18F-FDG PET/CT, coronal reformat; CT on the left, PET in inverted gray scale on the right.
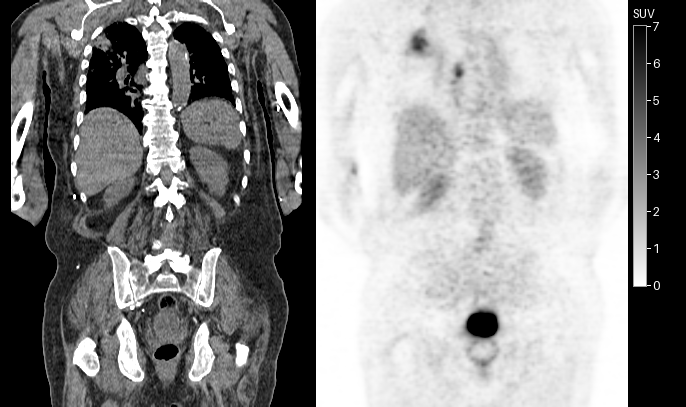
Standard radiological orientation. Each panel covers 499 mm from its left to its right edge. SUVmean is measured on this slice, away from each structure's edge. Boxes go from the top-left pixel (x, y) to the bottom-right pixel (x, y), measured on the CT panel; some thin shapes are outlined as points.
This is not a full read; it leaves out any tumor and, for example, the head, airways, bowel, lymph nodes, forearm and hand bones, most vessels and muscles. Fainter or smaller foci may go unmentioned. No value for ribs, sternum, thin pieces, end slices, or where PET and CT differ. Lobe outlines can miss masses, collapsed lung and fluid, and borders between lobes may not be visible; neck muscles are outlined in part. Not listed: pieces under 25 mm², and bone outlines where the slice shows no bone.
The plane lies in the back part of the trunk.
Urinary bladder: (155, 321) to (166, 329). Left kidney, (190, 146) to (228, 194), SUVmean 2.5, above the liver. Right kidney (103, 178) to (133, 205): SUVmean 3.1, above the liver. Liver, (77, 107) to (142, 194), SUVmean 2.0. Left lower lobe, (177, 36) to (234, 104), SUVmean 0.6, well below the liver. Right lower lobe (85, 83) to (142, 134) and outline (144, 49) (146, 51) (146, 57) (142, 63) (131, 69) (133, 73) (132, 76) (127, 68) (132, 62) (135, 61) (136, 58) (141, 55) and (130, 79) to (140, 89): SUVmean 0.9, below the liver. Right middle lobe at (86, 77) to (115, 95). Left upper lobe (173, 23) to (209, 38): SUVmean 0.9, below the liver. Right upper lobe, (87, 23) to (145, 80), SUVmean 1.0 away from the focus, below the liver. The spleen is at (181, 99) to (240, 149), SUVmean 1.6, below the liver. The aorta is at (168, 41) to (190, 108), SUVmean 1.8, similar to the liver. The left deep back muscles are at (171, 197) to (208, 252) and (158, 0) to (177, 14), SUVmean 0.8. The right deep back muscles are at (130, 203) to (163, 256) and (132, 0) to (150, 14), SUVmean 0.8. Left gluteus maximus at (236, 384) to (248, 402) and (256, 332) to (265, 348). Right gluteus maximus at (70, 308) to (75, 318). The left gluteus medius is at (216, 257) to (258, 331), SUVmean 0.5. The right gluteus medius is at (71, 251) to (111, 338), SUVmean 0.6. Left hip bone, (188, 323) to (213, 380), SUVmean 0.9. The left ilium is at (196, 248) to (220, 305), SUVmean 1.2. Right hip bone, (117, 319) to (142, 382), SUVmean 0.9. Right ilium, (108, 246) to (133, 308), SUVmean 1.2. The sacrum is at (129, 261) to (181, 299) and (169, 263) to (199, 299), SUVmean 1.5. The left femur is at (235, 343) to (248, 367), SUVmean 0.4. Right femur (73, 338) to (98, 376): SUVmean 0.4. Left humerus, (275, 81) to (297, 128), SUVmean 0.5. Right humerus (10, 99) to (31, 177): SUVmean 0.6. Left scapula, outline (201, 0) (211, 0) (220, 9) (224, 22) (232, 24) (234, 28) (230, 35) (226, 33) (224, 23) (216, 9) (210, 7) (205, 1), SUVmean 0.5. Right scapula, outline (84, 0) (90, 0) (94, 4) (103, 4) (107, 0) (120, 1) (119, 3) (107, 3) (101, 7) (94, 8) (85, 17) (82, 23) (81, 37) (77, 40) (71, 37) (71, 32) (79, 29) (84, 15) (88, 12) (88, 6), SUVmean 0.7. Vertebrae (parts of 16 levels) (147, 0) to (159, 3) and (150, 8) to (157, 16) and (157, 11) to (176, 25) and (136, 15) to (153, 25) and (148, 32) to (167, 50) and (148, 47) to (166, 63) and (150, 64) to (166, 76) and (151, 77) to (166, 89) and (151, 88) to (170, 104) and (152, 107) to (173, 119) and (150, 122) to (177, 138) and (149, 139) to (179, 158) and (150, 158) to (179, 173) and (145, 176) to (187, 207) and (179, 193) to (184, 205) and (154, 197) to (157, 205) and (166, 206) to (171, 220) and (153, 240) to (158, 247) and (149, 249) to (184, 262): SUVmean 1.4. Right ribs at (126, 19) to (136, 23) and (92, 26) to (101, 38) and (142, 28) to (146, 38) and (84, 45) to (91, 55) and (82, 60) to (87, 68) and (80, 75) to (85, 85) and (80, 92) to (85, 104) and (77, 113) to (81, 127) and (74, 135) to (78, 149) and (71, 161) to (75, 175) and (80, 191) to (85, 202). The left ribs are at (175, 13) to (205, 23) and (168, 28) to (170, 35) and (213, 32) to (221, 42) and (221, 49) to (228, 57) and (228, 64) to (234, 74) and (232, 81) to (237, 91) and (235, 99) to (241, 112) and (240, 122) to (245, 134) and (244, 150) to (248, 162) and (180, 161) to (183, 168) and (242, 176) to (246, 187) and (233, 195) to (238, 202).
Increased uptake in or close to the urinary bladder lies at (149, 309) to (182, 338); peak above SUV 7, the top of the scale. Increased uptake in or close to the right kidney lies at (121, 184) to (123, 187); peak SUV 4.2 in this picture.
There is a focus of increased uptake at the edge of the right upper lobe (peak SUV 5.7 in this picture), at (94, 30) to (112, 53). There is a focus of increased uptake in the chest, right of the midline, next to the right lower lobe (peak SUV 5.5 in this picture), at (138, 64) to (146, 78).